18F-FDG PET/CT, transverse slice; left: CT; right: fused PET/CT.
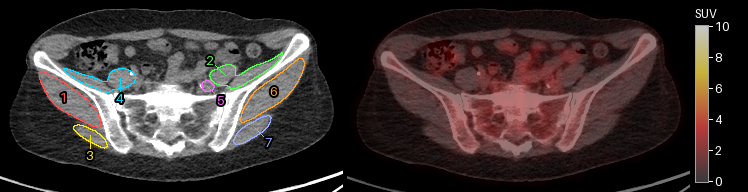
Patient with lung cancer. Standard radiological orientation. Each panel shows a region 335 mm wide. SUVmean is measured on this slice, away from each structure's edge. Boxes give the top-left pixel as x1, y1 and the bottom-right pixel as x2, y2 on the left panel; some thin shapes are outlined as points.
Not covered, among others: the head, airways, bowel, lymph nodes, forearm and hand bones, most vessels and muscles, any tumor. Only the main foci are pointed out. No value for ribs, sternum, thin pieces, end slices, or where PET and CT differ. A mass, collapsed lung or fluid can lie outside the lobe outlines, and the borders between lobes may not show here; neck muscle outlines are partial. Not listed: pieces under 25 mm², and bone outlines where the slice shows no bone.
Pelvic level.
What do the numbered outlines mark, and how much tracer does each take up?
1: right gluteus medius, mean SUV 0.7
2: left iliopsoas muscle, mean SUV 0.8
3: right gluteus maximus, mean SUV 0.6
4: right iliopsoas muscle, mean SUV 0.8
5: left iliac vein
6: left gluteus medius, mean SUV 0.8
7: left gluteus maximus, mean SUV 0.6
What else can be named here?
Left iliac artery: x1=208 y1=69 x2=215 y2=75
Right iliac artery: x1=131 y1=67 x2=137 y2=75
Right iliac vein: x1=133 y1=76 x2=141 y2=86
Left paraspinal muscles: x1=185 y1=149 x2=196 y2=154
Right paraspinal muscles: x1=137 y1=144 x2=163 y2=156
Left iliac bone: outline 297,34 307,38 307,47 247,94 229,140 223,148 214,150 210,143 218,128 224,95 249,85 269,71; mean SUV 1.5
Right iliac bone: outline 39,50 81,84 113,95 119,125 129,142 126,152 115,149 107,139 100,113 91,97 35,64 34,56; mean SUV 1.6
Sacrum: x1=115 y1=85 x2=223 y2=155; mean SUV 1.8